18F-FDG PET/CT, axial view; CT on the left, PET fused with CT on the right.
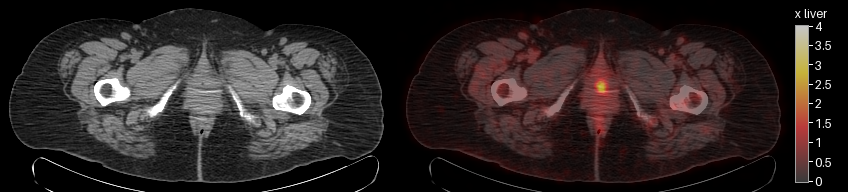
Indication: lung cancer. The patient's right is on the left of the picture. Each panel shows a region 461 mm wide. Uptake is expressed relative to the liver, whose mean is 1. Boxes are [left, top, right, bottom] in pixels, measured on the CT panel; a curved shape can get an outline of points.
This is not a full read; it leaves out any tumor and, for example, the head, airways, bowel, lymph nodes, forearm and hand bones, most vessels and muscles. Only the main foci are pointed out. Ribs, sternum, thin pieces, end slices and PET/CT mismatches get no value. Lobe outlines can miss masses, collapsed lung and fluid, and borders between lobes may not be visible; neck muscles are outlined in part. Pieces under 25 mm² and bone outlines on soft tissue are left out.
The slice passes through the pelvis.
[{"structure": "left gluteus maximus", "location": "[250, 121, 322, 158]", "uptake": "mean uptake 0.3 times the liver's"}, {"structure": "right gluteus maximus", "location": "[84, 112, 152, 156]", "uptake": "mean uptake 0.3 times the liver's"}, {"structure": "left iliopsoas", "location": "[285, 76, 291, 83]"}, {"structure": "left inferior pubic (ischiopubic) ramus and ischium", "location": "[230, 88, 253, 121]"}, {"structure": "right inferior pubic (ischiopubic) ramus and ischium", "location": "outline 173,86 175,86 162,109 152,116 149,115 147,112 148,109 156,105 164,94"}, {"structure": "left femur", "location": "[273, 85, 310, 114]", "uptake": "mean uptake 0.6 times the liver's"}, {"structure": "right femur", "location": "[94, 78, 129, 105]", "uptake": "mean uptake 0.6 times the liver's"}]
There is increased uptake outside the named organs at [200, 82, 207, 91] (peak uptake 3.1 times the liver's mean).